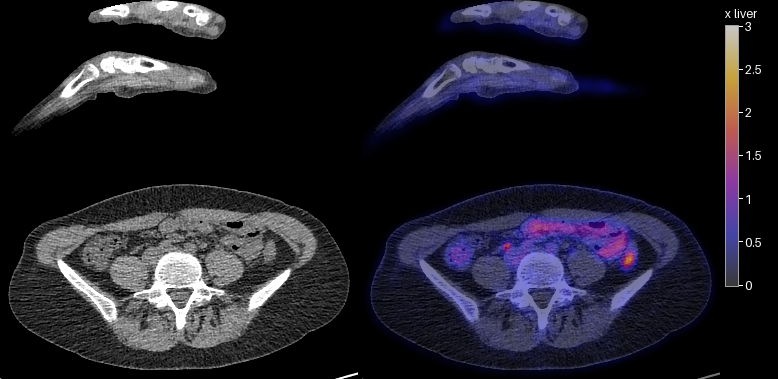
[18F]FDG PET/CT, transverse slice; CT on the left, PET fused with CT on the right.
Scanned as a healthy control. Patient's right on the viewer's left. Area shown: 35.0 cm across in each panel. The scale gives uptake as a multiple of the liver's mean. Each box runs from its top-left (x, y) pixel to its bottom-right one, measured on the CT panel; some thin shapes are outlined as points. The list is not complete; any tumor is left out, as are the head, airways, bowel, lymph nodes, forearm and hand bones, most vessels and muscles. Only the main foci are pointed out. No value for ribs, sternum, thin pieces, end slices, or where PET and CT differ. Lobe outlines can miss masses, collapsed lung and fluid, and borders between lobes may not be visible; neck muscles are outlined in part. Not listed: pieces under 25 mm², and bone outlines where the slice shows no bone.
Lower abdomen, at the iliac crests.
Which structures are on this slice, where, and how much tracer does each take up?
[{"structure": "left common iliac artery", "location": "(184, 243) to (197, 253)"}, {"structure": "right common iliac artery", "location": "(160, 240) to (171, 250)"}, {"structure": "left common iliac vein", "location": "(166, 248) to (177, 251)"}, {"structure": "right common iliac vein", "location": "(144, 248) to (159, 263)"}, {"structure": "left deep back muscles", "location": "(189, 306) to (248, 345)", "uptake": "mean uptake 0.2 times the liver's"}, {"structure": "right deep back muscles", "location": "(116, 309) to (175, 348)", "uptake": "mean uptake 0.2 times the liver's"}, {"structure": "left psoas", "location": "(206, 251) to (240, 282)", "uptake": "mean uptake 0.2 times the liver's"}, {"structure": "right psoas", "location": "(110, 257) to (148, 288)", "uptake": "mean uptake 0.2 times the liver's"}, {"structure": "left ilium", "location": "outline (286, 271) (289, 271) (288, 276) (279, 287) (260, 305) (249, 310) (252, 295)", "uptake": "mean uptake 0.4 times the liver's"}, {"structure": "right ilium", "location": "outline (58, 260) (90, 288) (114, 303) (114, 319) (106, 319) (98, 306) (64, 276)", "uptake": "mean uptake 0.4 times the liver's"}, {"structure": "vertebrae (parts of two levels)", "location": "outline (169, 254) (194, 257) (200, 266) (199, 280) (209, 288) (223, 291) (223, 294) (212, 294) (208, 300) (196, 296) (188, 304) (180, 328) (176, 325) (175, 311) (166, 299) (150, 302) (146, 297) (133, 296) (153, 287) (156, 266) (164, 255) and (156, 300) to (166, 307)", "uptake": "mean uptake 0.5 times the liver's"}]